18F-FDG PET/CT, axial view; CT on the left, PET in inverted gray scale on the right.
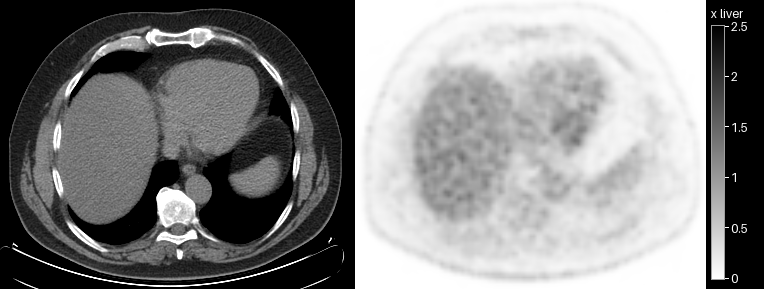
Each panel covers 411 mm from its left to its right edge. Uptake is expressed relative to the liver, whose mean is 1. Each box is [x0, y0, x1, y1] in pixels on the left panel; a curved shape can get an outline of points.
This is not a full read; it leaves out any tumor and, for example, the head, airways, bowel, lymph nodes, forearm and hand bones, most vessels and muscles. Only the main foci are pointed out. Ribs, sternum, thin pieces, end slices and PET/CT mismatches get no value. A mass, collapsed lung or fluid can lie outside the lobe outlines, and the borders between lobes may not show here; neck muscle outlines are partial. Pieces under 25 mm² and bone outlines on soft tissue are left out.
Lower chest and upper abdomen.
[{"structure": "liver", "location": "[60, 74, 156, 221]", "uptake": "here 1.0 times the whole liver's mean"}, {"structure": "left lower lobe", "location": "[200, 155, 291, 242]", "uptake": "mean uptake 0.3 times the liver's"}, {"structure": "right lower lobe", "location": "outline 164,161 176,162 177,178 162,186 155,194 154,223 140,236 122,243 97,241 84,232 73,219 69,208 78,219 87,224 106,225 122,219 141,200 154,167", "uptake": "mean uptake 0.5 times the liver's"}, {"structure": "right middle lobe", "location": "outline 127,51 144,53 145,56 131,68 106,72 96,70 72,95 75,85 98,60 110,53"}, {"structure": "left upper lobe", "location": "[270, 91, 291, 124]"}, {"structure": "spleen", "location": "[232, 157, 277, 192]", "uptake": "mean uptake 0.8 times the liver's"}, {"structure": "myocardium", "location": "outline 235,66 246,66 255,73 259,82 258,102 240,137 226,150 209,153 206,149 224,141 247,109 254,92 252,77 244,71 230,76 196,124 193,134 188,122 210,84", "uptake": "mean uptake 0.7 times the liver's"}, {"structure": "left atrium", "location": "[191, 138, 204, 151]"}, {"structure": "right atrium", "location": "[156, 107, 186, 150]", "uptake": "mean uptake 0.8 times the liver's"}, {"structure": "left ventricle", "location": "[194, 72, 253, 148]", "uptake": "mean uptake 0.9 times the liver's"}, {"structure": "right ventricle", "location": "[158, 60, 235, 123]", "uptake": "mean uptake 0.7 times the liver's"}, {"structure": "aorta", "location": "[186, 174, 211, 204]", "uptake": "mean uptake 0.8 times the liver's"}, {"structure": "inferior vena cava", "location": "[162, 147, 179, 157]"}, {"structure": "left deep back muscles", "location": "[184, 242, 224, 260]", "uptake": "mean uptake 0.3 times the liver's"}, {"structure": "right deep back muscles", "location": "[132, 243, 174, 261]", "uptake": "mean uptake 0.3 times the liver's"}, {"structure": "sternum", "location": "[151, 30, 193, 45]"}, {"structure": "vertebrae (parts of two levels)", "location": "[160, 193, 194, 226] and [157, 232, 196, 243] and [177, 249, 181, 258]"}, {"structure": "right ribs", "location": "[65, 72, 81, 97] and [54, 123, 59, 150] and [53, 170, 62, 196] and outline 68,223 106,249 106,251 98,250 86,243 73,232"}, {"structure": "left ribs", "location": "[261, 57, 282, 85] and [291, 104, 298, 131] and [293, 153, 299, 179] and [270, 204, 291, 233]"}]